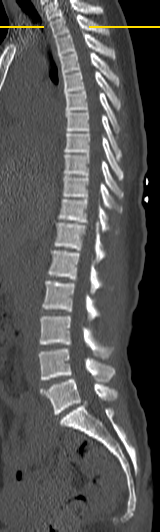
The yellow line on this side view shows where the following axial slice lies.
The slice is at T2.
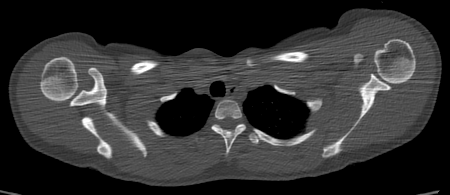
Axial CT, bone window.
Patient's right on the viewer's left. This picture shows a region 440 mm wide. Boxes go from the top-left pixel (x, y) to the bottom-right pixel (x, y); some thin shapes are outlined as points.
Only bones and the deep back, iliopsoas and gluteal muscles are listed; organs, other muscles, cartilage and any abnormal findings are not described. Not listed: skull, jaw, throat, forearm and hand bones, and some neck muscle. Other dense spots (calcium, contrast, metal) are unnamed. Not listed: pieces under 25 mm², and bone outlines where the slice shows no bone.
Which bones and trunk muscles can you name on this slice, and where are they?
On this slice:
T2 vertebra: (215, 100) to (241, 118) and outline (213, 125) (229, 131) (239, 126) (244, 126) (244, 128) (235, 137) (227, 152) (224, 137) (213, 130)
Part of T3: (249, 134) to (257, 142)
Left 1st rib: (275, 85) to (294, 95)
Left 2nd rib: (307, 100) to (320, 111)
Left 3rd rib: outline (254, 129) (279, 140) (295, 139) (307, 132) (314, 131) (303, 141) (291, 145) (278, 145) (260, 139)
Right 1st rib: (161, 94) to (175, 102)
Right 2nd rib: (149, 122) to (166, 136)
Left clavicle: (263, 52) to (308, 61) and (247, 59) to (254, 66)
Right clavicle: (130, 61) to (158, 75)
Left humerus: (374, 39) to (415, 83)
Right humerus: (40, 57) to (78, 101)
Left scapula: outline (371, 73) (388, 83) (390, 88) (376, 93) (373, 105) (341, 149) (323, 156) (323, 147) (343, 135) (359, 116) (360, 97) (355, 89) (354, 74) (364, 79) and (354, 54) to (362, 65)
Right scapula: outline (91, 67) (100, 73) (106, 90) (104, 111) (140, 137) (146, 147) (144, 155) (126, 140) (124, 132) (110, 119) (101, 118) (99, 131) (113, 147) (112, 156) (105, 157) (97, 150) (95, 137) (81, 124) (83, 117) (95, 111) (87, 106) (69, 105) (78, 92) (88, 91) (94, 86) (94, 79) (88, 72)
Left deep back muscles: (233, 137) to (257, 159)
Right deep back muscles: (195, 134) to (223, 158)